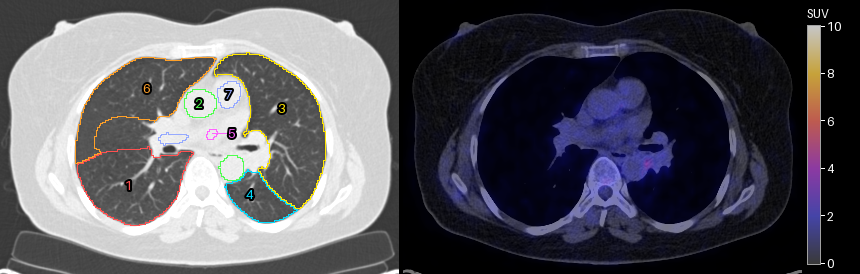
PET/CT with FDG, transverse slice (lung window); left: CT; right: fused PET/CT.
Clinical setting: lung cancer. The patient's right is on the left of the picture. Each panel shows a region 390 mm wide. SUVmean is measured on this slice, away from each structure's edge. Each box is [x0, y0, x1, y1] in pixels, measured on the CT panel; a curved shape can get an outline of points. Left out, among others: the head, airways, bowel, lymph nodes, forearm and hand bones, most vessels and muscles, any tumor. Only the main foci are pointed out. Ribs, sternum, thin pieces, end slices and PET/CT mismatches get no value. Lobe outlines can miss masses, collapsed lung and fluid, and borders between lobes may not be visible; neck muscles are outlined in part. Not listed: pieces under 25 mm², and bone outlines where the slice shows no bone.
The slice passes through the chest.
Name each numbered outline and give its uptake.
1: lower lobe of the right lung, mean SUV 0.4
2: aorta, mean SUV 1.6
3: upper lobe of the left lung, mean SUV 0.3
4: lower lobe of the left lung, mean SUV 0.6
5: left atrium
6: upper lobe of the right lung, mean SUV 0.3
7: pulmonary artery, mean SUV 1.2
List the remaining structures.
Middle lobe of the right lung: [95, 117, 154, 151]
Top of the right ventricular outflow tract or start of the pulmonary artery: [215, 80, 228, 88]
Left paraspinal muscles: [204, 208, 237, 231]; mean SUV 0.6
Right paraspinal muscles: [167, 208, 196, 231]; mean SUV 1.0
Left scapula: [321, 186, 350, 213]
Right scapula: [49, 174, 63, 192]
Sternum: [181, 45, 215, 56]
Vertebrae (parts of two levels): [174, 157, 231, 216] and [197, 209, 203, 225]; mean SUV 1.8
Right ribs: [77, 78, 102, 111] and [67, 137, 74, 167] and outline 182,184 186,189 185,193 168,220 142,233 130,234 124,231 126,228 152,223 165,215 177,200 and [78, 188, 99, 219]
Left ribs: [295, 72, 320, 99] and [326, 129, 331, 156] and [312, 175, 325, 207] and [218, 184, 233, 214] and [246, 221, 288, 231]